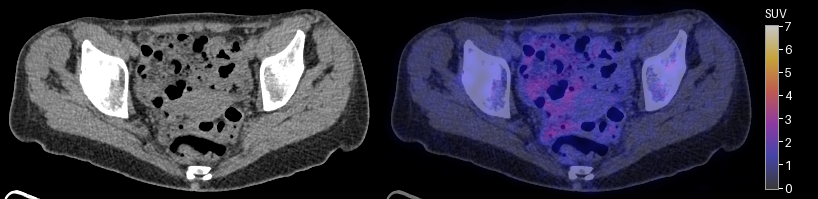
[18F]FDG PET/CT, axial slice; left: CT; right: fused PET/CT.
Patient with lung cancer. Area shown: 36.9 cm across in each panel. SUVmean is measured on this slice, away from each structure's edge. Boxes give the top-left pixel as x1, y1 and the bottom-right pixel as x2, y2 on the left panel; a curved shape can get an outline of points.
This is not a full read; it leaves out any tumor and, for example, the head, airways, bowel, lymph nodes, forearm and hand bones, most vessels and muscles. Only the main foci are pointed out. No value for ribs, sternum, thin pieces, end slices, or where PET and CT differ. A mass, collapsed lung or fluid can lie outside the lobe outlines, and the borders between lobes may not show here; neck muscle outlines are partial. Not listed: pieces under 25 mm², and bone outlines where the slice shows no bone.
Pelvic level.
Outlined structures:
- Left external iliac artery: x1=249 y1=37 x2=257 y2=45
- Right external iliac artery: x1=122 y1=39 x2=131 y2=45
- Left external iliac vein: x1=244 y1=43 x2=254 y2=58
- Right external iliac vein: x1=129 y1=43 x2=138 y2=56
- Left gluteus maximus: outline 343,94 345,99 340,113 325,127 282,145 251,164 235,164 244,151 268,137 282,123; SUVmean 0.5
- Right gluteus maximus: outline 36,97 58,105 68,103 121,129 142,146 166,157 174,165 174,172 166,172 98,139 53,127 42,115; SUVmean 0.5
- Left gluteus medius: outline 329,34 340,37 348,49 349,78 345,93 318,107 293,111 332,71 333,51 327,41; SUVmean 0.6
- Right gluteus medius: x1=27 y1=39 x2=66 y2=104; SUVmean 0.7
- Left gluteus minimus: outline 315,32 323,32 326,36 328,61 308,93 292,104 312,58 310,42; SUVmean 0.6
- Right gluteus minimus: outline 59,39 68,43 69,67 89,105 62,84 53,68 52,54; SUVmean 0.7
- Left iliopsoas: x1=256 y1=16 x2=306 y2=55; SUVmean 0.8
- Right iliopsoas: x1=76 y1=25 x2=126 y2=58; SUVmean 0.7
- Left ilium: x1=259 y1=31 x2=305 y2=110; SUVmean 1.3
- Right ilium and acetabulum: x1=81 y1=40 x2=128 y2=118; SUVmean 1.2
- Sacrum: x1=187 y1=166 x2=211 y2=179